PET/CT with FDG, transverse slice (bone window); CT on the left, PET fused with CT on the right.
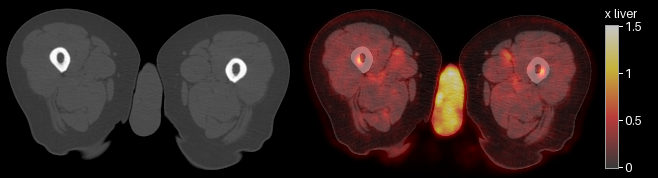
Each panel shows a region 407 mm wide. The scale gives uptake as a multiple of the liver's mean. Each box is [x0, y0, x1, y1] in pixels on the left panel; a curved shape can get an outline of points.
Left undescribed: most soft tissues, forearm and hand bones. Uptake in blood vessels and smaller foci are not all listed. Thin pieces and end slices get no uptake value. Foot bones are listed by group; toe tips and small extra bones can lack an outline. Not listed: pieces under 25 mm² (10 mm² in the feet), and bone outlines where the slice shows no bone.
Thighs.
Structures:
Left femur: [225, 57, 247, 82]; mean uptake 0.3 times the liver's
Right femur: [49, 46, 70, 72]; mean uptake 0.4 times the liver's
An area of increased uptake lies between the thighs, covering [133, 67, 161, 132]; peak over 1.5 x liver, where the scale ends.